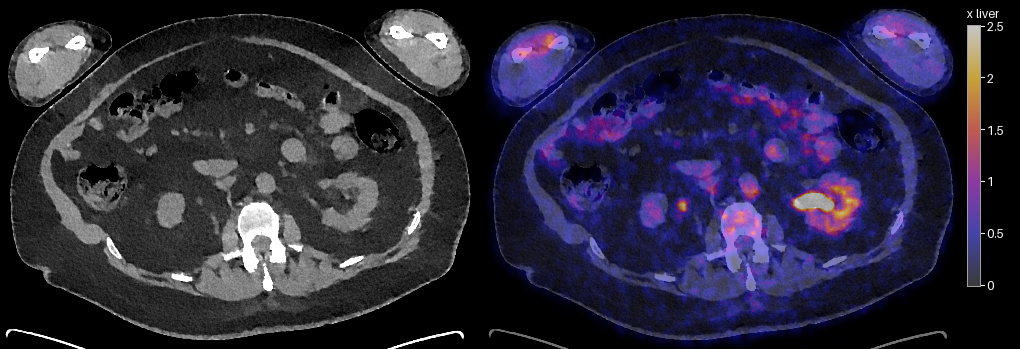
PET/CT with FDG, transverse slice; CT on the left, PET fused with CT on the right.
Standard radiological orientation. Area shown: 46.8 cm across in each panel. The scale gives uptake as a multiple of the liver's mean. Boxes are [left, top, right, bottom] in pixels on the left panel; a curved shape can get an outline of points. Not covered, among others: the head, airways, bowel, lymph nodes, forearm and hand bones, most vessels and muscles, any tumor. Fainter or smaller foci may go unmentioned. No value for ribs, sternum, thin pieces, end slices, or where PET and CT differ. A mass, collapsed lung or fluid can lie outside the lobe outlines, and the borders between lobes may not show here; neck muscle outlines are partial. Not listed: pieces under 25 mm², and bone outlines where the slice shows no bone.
Abdomen.
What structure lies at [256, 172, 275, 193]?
Aorta, mean uptake 0.8 times the liver's.
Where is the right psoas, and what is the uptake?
At [223, 221, 237, 248]; mean uptake 0.2 times the liver's.
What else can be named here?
Left deep back muscles: [274, 252, 333, 294]; mean uptake 0.3 times the liver's
Right kidney: [158, 194, 183, 225]
Left kidney: [324, 172, 378, 230]; mean uptake 1.2 times the liver's
Inferior vena cava: [218, 175, 235, 188]
Right deep back muscles: [201, 264, 260, 298]; mean uptake 0.3 times the liver's
Left psoas: [283, 215, 297, 240]
Left ribs: [408, 212, 419, 234] and [338, 256, 361, 266]
Vertebrae (parts of two levels): outline 252,203 269,204 277,218 278,239 285,244 301,246 301,250 290,248 282,262 270,248 272,238 259,233 251,238 254,249 249,258 251,270 245,268 241,259 224,260 225,255 240,251 244,245 239,231 239,215 and [272, 254, 278, 260] and [250, 255, 257, 271] and [264, 271, 271, 289]; mean uptake 0.9 times the liver's
Right ribs: [107, 238, 122, 258] and [172, 274, 193, 280]
On PET there is increased uptake at [311, 193, 350, 210] and [354, 212, 362, 214], in or next to the left kidney (highest among them: peak above 2.5 times the liver's mean, the top of the scale).
Further areas of uptake in the abdomen or pelvis: [197, 204, 201, 209]; peak uptake 2.4 times the liver's mean.